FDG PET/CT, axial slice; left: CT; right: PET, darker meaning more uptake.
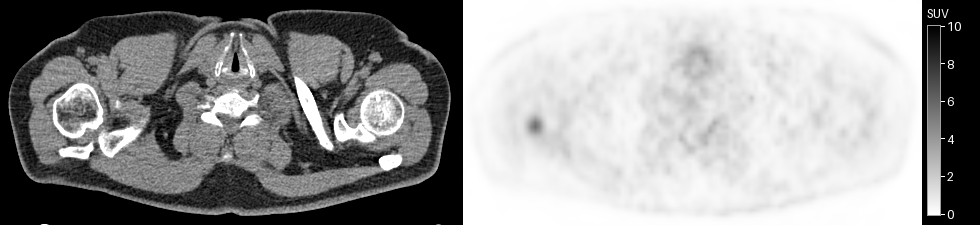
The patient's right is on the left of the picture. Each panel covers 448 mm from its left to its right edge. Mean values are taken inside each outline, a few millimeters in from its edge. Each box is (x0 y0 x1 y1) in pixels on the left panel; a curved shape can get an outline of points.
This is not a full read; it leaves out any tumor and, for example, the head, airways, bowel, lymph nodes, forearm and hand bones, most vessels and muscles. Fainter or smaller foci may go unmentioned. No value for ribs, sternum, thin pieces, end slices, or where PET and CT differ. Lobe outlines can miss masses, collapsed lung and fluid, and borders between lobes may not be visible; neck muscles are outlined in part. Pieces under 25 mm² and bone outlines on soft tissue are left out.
Lower neck.
On this slice:
Left deep back muscles (part): (236 129 264 163); SUVmean 1.6
Right deep back muscles (part): (193 126 220 155); SUVmean 1.4
Left clavicle: outline 295,77 307,87 332,148 324,146 315,132 301,103; SUVmean 0.6
Right clavicle: (98 120 145 156); SUVmean 1.0
Left humerus: (360 90 403 136); SUVmean 0.8
Right humerus: (53 82 102 138); SUVmean 1.1 away from the focus
Left scapula: (334 114 377 143) and (379 155 401 169); SUVmean 0.8
Right scapula: (60 142 92 158)
Cervical vertebrae (parts of two levels): (202 93 258 125) and (198 104 209 108) and (242 115 261 125); SUVmean 1.9
There is a focus of increased uptake in the right humerus (peak SUV 5.6 in this picture), at (67 119 77 131). Focal uptake in the lower neck, near the midline, in front of the spine, at (228 49 246 62): peak SUV 3.7 in this picture.